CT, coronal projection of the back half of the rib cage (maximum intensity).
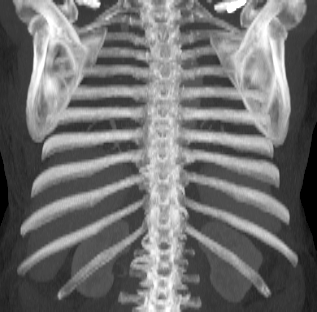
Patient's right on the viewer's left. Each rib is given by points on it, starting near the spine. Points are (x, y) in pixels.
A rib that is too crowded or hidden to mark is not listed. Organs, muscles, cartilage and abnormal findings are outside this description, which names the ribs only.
Right rib 1: (110, 12)
Left rib 1: (209, 13)
Right rib 2: (131, 20) (111, 21) (91, 26)
Left rib 2: (189, 18) (211, 22) (232, 28)
Right rib 3: (134, 38) (113, 36)
Left rib 3: (192, 36) (212, 32)
Right rib 4: (136, 54) (115, 51)
Left rib 4: (194, 53) (214, 52)
Right rib 5: (136, 71) (115, 69) (94, 71)
Left rib 5: (194, 73) (215, 70)
Right rib 6: (134, 92) (113, 90) (92, 93)
Left rib 6: (192, 93) (213, 91) (234, 93)
Right rib 7: (133, 112) (112, 113) (91, 114)
Left rib 7: (191, 112) (212, 113) (233, 117)
Right rib 8: (133, 135) (112, 135) (91, 139)
Left rib 8: (191, 135) (212, 137) (233, 142)
Right rib 9: (133, 156) (112, 159) (92, 168)
Left rib 9: (191, 155) (212, 157) (233, 164)
Right rib 10: (134, 179) (114, 187) (94, 198)
Left rib 10: (192, 176) (214, 182) (235, 192)
Right rib 11: (136, 206) (115, 217) (94, 228)
Left rib 11: (194, 206) (215, 213) (236, 222)
Right rib 12: (135, 235) (114, 251) (92, 265)
Left rib 12: (194, 233) (214, 247) (234, 261)